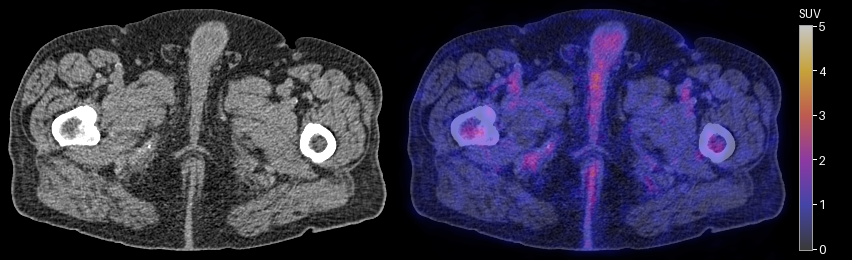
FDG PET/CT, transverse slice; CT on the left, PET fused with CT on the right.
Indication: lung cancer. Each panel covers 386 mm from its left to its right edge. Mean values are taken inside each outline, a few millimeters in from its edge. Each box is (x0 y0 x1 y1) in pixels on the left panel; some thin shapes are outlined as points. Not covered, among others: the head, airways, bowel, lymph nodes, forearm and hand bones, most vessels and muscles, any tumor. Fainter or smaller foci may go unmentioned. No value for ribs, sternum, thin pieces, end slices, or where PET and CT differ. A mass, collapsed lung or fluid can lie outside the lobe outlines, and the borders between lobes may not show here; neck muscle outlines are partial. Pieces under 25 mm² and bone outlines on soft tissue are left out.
Level of the upper thighs, below the pelvic bones.
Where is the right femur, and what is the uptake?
At (51 106 99 146); SUVmean about 1.3.
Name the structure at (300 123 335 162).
Left femur, SUVmean about 1.2.
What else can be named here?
Right gluteus maximus: (39 161 153 225); SUVmean about 0.6
Left gluteus maximus: (233 178 347 233); SUVmean about 0.6